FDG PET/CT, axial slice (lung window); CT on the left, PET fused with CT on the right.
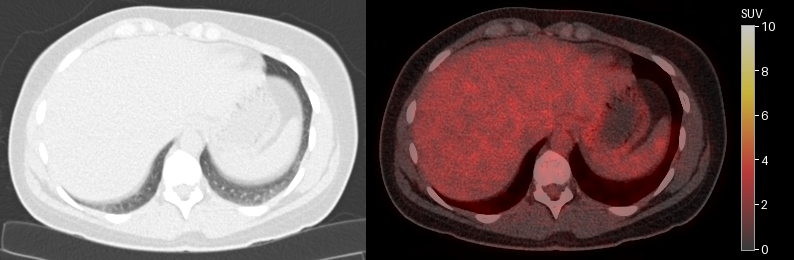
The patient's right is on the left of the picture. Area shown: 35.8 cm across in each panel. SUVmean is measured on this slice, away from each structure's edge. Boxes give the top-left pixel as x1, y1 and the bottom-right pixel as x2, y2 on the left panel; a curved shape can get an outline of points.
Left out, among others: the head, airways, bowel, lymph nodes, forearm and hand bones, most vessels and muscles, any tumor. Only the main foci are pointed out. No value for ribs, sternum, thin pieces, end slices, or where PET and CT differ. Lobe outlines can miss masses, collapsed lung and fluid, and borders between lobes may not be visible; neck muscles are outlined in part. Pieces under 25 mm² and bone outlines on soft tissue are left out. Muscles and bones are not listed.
Lower chest and upper abdomen.
On this slice:
Liver: x1=44 y1=37 x2=234 y2=199; SUVmean about 2.6
Left lower lobe: outline 290,79 300,80 311,105 308,144 296,175 282,192 260,204 237,204 224,199 210,187 201,170 200,156 204,146 208,146 212,159 223,172 237,179 268,179 282,173 298,150 303,121 297,94 284,81; SUVmean about 1.1
Right lower lobe: outline 172,140 163,159 156,192 137,209 110,213 92,209 73,199 109,202 129,196 143,184 153,160; SUVmean about 1.0
Left upper lobe: x1=263 y1=56 x2=299 y2=79
Spleen: outline 292,119 297,123 296,141 282,164 260,175 238,175 224,165 224,160 262,153; SUVmean about 2.2
Stomach: x1=209 y1=91 x2=279 y2=159; SUVmean about 1.5; within 1 cm of its outline or inside it: peak SUV 4.2 in this picture
Aorta: x1=180 y1=131 x2=202 y2=153; SUVmean about 2.2
Inferior vena cava: x1=163 y1=129 x2=168 y2=133